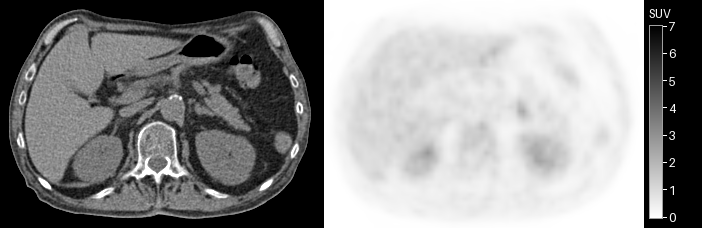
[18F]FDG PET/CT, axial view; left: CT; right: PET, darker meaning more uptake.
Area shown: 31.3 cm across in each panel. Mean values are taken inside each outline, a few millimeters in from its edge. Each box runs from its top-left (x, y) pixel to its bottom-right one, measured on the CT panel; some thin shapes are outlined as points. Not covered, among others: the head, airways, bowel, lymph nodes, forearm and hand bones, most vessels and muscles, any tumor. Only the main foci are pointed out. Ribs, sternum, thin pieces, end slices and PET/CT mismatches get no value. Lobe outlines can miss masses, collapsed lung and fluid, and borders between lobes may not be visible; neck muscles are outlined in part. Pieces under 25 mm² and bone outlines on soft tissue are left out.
Abdomen.
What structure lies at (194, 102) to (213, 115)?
Left adrenal gland.
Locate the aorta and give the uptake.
At (160, 96) to (184, 120); SUVmean 0.7.
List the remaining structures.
Left deep back muscles: (163, 181) to (219, 209); SUVmean 0.5
Right kidney: (73, 135) to (122, 183); SUVmean 1.5
Gallbladder: (71, 85) to (78, 91)
Left kidney: (196, 130) to (255, 184); SUVmean 1.4
Stomach: (131, 35) to (232, 74); SUVmean 0.5
Left ribs: (290, 75) to (298, 86) and (297, 102) to (302, 112) and (291, 144) to (298, 157) and (260, 179) to (272, 189) and (206, 190) to (227, 197)
Liver: (25, 28) to (179, 181); SUVmean 1.1
Portal and splenic vein: (119, 88) to (142, 103) and (193, 81) to (204, 95)
Right ribs: (26, 64) to (35, 78) and (19, 92) to (25, 103) and (17, 133) to (22, 146) and (39, 178) to (50, 188) and (93, 189) to (112, 197)
Vertebra: (123, 121) to (189, 181); SUVmean 1.2
Inferior vena cava: (119, 101) to (145, 117)
Right deep back muscles: (102, 182) to (153, 208); SUVmean 0.5
Pancreas: (205, 85) to (249, 129); SUVmean 0.8